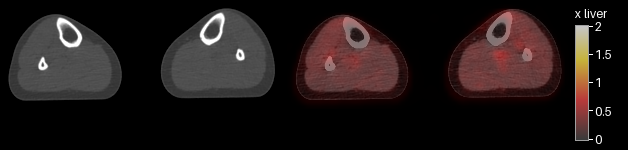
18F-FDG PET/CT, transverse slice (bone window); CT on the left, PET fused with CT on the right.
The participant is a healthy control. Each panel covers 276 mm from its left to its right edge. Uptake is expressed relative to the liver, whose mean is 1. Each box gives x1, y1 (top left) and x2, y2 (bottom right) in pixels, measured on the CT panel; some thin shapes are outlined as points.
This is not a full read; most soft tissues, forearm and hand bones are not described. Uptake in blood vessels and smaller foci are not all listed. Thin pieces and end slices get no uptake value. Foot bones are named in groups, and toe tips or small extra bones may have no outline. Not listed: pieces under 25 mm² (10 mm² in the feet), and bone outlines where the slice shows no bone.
The slice passes through the lower legs.
The left fibula is at x1=235 y1=48 x2=244 y2=61. The right fibula is at x1=38 y1=57 x2=47 y2=70. Left tibia x1=199 y1=12 x2=225 y2=45: mean uptake 0.1 times the liver's. Right tibia x1=56 y1=17 x2=82 y2=48: mean uptake 0.1 times the liver's.